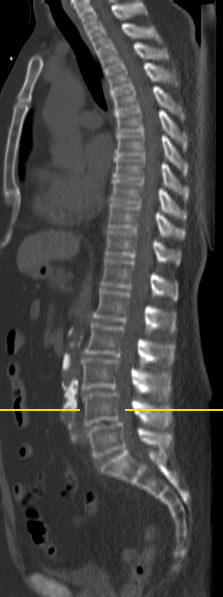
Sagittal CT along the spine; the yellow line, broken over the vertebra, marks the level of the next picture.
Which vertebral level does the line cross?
The line runs through the body of L4.
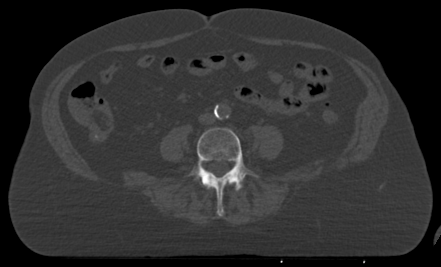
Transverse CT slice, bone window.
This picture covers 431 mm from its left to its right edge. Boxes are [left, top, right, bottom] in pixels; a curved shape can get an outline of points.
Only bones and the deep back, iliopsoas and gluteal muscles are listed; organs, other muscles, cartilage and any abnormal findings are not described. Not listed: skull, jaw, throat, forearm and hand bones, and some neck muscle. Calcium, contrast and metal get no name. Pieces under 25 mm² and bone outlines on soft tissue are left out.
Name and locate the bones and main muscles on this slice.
Structures:
- L4 vertebra: outline 214,128 229,129 237,137 242,164 256,175 245,174 236,190 233,182 226,182 222,189 221,215 217,213 216,190 190,173 200,160 198,139 202,133
- Left deep back muscles: [226, 181, 283, 222]
- Right deep back muscles: [151, 183, 214, 222]
- Left psoas: [252, 126, 280, 157]
- Right psoas: [163, 126, 190, 160]